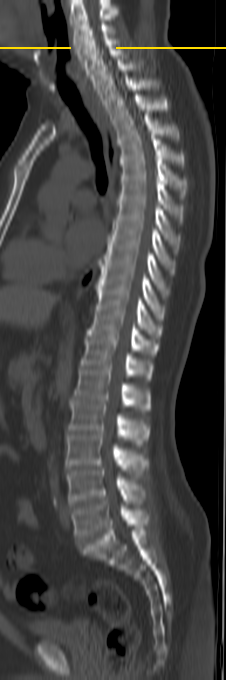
Sagittal CT along the spine; the yellow line, broken over the vertebra, marks the level of the next picture.
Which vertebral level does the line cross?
Level: C4.
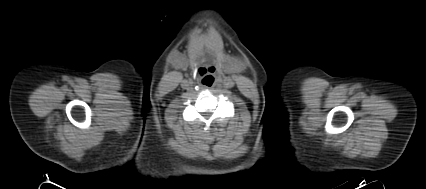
CT, axial slice, soft-tissue window.
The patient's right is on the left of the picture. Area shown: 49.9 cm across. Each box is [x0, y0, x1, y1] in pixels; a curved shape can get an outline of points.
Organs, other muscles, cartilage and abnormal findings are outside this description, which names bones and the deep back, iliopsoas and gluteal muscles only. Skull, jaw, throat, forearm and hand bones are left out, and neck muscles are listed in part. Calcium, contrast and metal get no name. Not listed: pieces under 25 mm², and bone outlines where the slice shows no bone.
[{"structure": "C4 vertebra", "location": "[183, 91, 228, 129]"}, {"structure": "left humerus", "location": "[327, 105, 353, 132]"}, {"structure": "right humerus", "location": "[66, 99, 90, 127]"}]